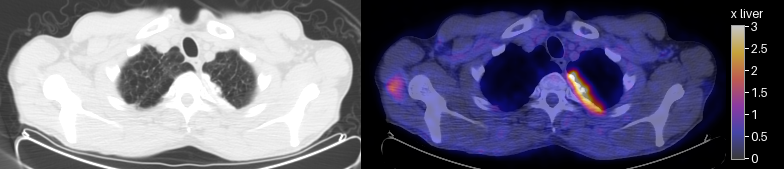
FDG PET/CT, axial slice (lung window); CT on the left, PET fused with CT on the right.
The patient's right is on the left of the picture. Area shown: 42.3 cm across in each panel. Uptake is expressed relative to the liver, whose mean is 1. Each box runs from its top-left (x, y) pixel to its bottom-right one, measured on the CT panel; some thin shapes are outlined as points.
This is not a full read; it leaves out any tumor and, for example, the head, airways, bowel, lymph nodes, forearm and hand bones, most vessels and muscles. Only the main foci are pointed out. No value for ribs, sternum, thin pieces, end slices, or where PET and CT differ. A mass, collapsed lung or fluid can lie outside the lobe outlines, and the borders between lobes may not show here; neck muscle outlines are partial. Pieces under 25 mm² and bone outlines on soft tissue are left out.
Level of the thoracic inlet.
Structures:
- Left upper lobe: (202, 49) to (256, 109); mean uptake 0.2 times the liver's
- Right upper lobe: (116, 44) to (193, 110); mean uptake 0.2 times the liver's
- Left deep back muscles: (192, 112) to (217, 134); mean uptake 0.6 times the liver's
- Right deep back muscles: (155, 109) to (183, 132); mean uptake 0.5 times the liver's
- Left clavicle: (209, 22) to (233, 38)
- Right clavicle: (136, 18) to (167, 39)
- Right humerus: (43, 75) to (55, 88)
- Left scapula: outline (311, 83) (317, 85) (319, 93) (306, 104) (298, 128) (298, 143) (293, 145) (289, 126) (284, 121) (270, 125) (266, 122) (285, 115) (294, 106) (303, 88); mean uptake 0.3 times the liver's
- Right scapula: outline (56, 75) (62, 76) (69, 89) (80, 98) (82, 109) (95, 115) (84, 112) (76, 115) (74, 141) (67, 139) (61, 124) (61, 104) (47, 98) (43, 91) (45, 85); mean uptake 0.4 times the liver's
- Vertebrae (parts of two levels): (175, 72) to (200, 88) and outline (186, 89) (198, 91) (199, 98) (212, 108) (212, 112) (197, 109) (186, 121) (178, 108) (162, 106) (171, 101) (178, 90)
- Right ribs: (128, 45) to (138, 56) and (107, 66) to (119, 80) and (167, 87) to (174, 95) and (109, 97) to (124, 109)
- Left ribs: (240, 49) to (254, 61) and (257, 74) to (269, 89) and (202, 92) to (217, 103) and (246, 104) to (264, 116)
There is a focus of increased uptake in the chest, left of the midline, next to the left upper lobe and a left rib (peak above 3 times the liver's mean, the top of the scale), at (202, 69) to (238, 114). Focal uptake at the level of the lower neck or upper chest, 19 cm right of the midline, at (23, 80) to (34, 92): peak uptake 1.8 times the liver's mean.